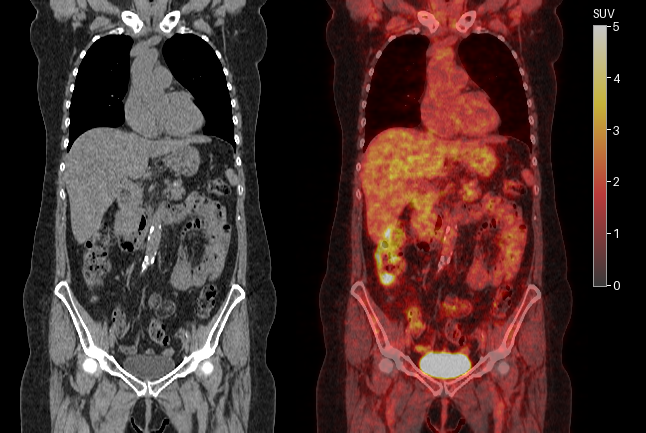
[18F]FDG PET/CT, coronal view; left: CT; right: fused PET/CT.
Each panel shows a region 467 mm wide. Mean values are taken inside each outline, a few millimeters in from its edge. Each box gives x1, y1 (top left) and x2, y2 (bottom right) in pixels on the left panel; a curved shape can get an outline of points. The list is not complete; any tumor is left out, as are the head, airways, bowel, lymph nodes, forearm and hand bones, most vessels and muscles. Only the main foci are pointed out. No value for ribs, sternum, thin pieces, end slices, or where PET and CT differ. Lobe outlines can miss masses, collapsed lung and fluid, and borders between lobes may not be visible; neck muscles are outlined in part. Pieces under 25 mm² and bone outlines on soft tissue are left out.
The plane lies in the middle of the trunk.
| Structure | Location | Uptake |
|---|---|---|
| urinary bladder | x1=123 y1=354 x2=173 y2=380 | peak above SUV 5, the top of the scale |
| liver | outline 96,127 118,129 122,133 135,135 144,141 185,141 190,137 203,137 204,141 190,141 189,143 178,145 167,153 148,156 145,171 138,177 127,177 123,180 123,185 117,196 114,197 114,200 101,217 97,230 86,241 78,243 70,226 69,199 64,175 66,156 71,144 82,133 | SUVmean 2.5 away from the focus |
| left lower lobe | x1=205 y1=131 x2=234 y2=147 | - |
| right lower lobe | outline 90,118 108,118 109,120 120,120 122,123 117,126 92,126 87,128 68,147 69,126 | SUVmean 0.5 |
| right middle lobe | x1=69 y1=86 x2=126 y2=125 | SUVmean 0.4 |
| left upper lobe | x1=163 y1=34 x2=232 y2=132 | SUVmean 0.4 |
| right upper lobe | x1=74 y1=36 x2=131 y2=89 | SUVmean 0.4 |
| pancreas | x1=120 y1=191 x2=140 y2=230 and x1=167 y1=180 x2=185 y2=200 | SUVmean 2.5 |
| spleen | x1=225 y1=169 x2=236 y2=185 | SUVmean 1.7 |
| stomach | x1=162 y1=144 x2=199 y2=175 | SUVmean 2.5 |
| left thyroid lobe | x1=151 y1=0 x2=161 y2=14 | - |
| right thyroid lobe | x1=138 y1=0 x2=150 y2=14 | - |
| myocardium | outline 176,90 189,92 204,116 203,125 187,136 170,136 162,132 158,125 158,116 163,125 173,131 187,131 197,125 198,114 185,96 174,96 173,98 167,96 169,92 175,92 | SUVmean 1.5 |
| right atrium | x1=124 y1=90 x2=156 y2=136 | SUVmean 1.7 |
| left ventricle | x1=157 y1=96 x2=197 y2=130 | SUVmean 1.9 |
| aorta | x1=130 y1=51 x2=162 y2=108 and x1=144 y1=217 x2=161 y2=260 | SUVmean 1.8 |
| left external iliac artery | x1=185 y1=330 x2=189 y2=340 | - |
| right common iliac artery | x1=140 y1=262 x2=148 y2=275 | - |
| right external iliac artery | x1=109 y1=324 x2=114 y2=335 | - |
| left external iliac or femoral vein | x1=183 y1=337 x2=189 y2=351 | - |
| right external iliac vein | x1=109 y1=334 x2=114 y2=348 | - |
| portal and splenic vein | x1=124 y1=180 x2=140 y2=190 and x1=163 y1=187 x2=168 y2=192 | - |
| pulmonary artery | x1=153 y1=67 x2=171 y2=87 | SUVmean 1.6 |
| left gluteus medius | x1=233 y1=302 x2=246 y2=355 | SUVmean 1.0 |
| right gluteus medius | x1=48 y1=302 x2=64 y2=355 | SUVmean 0.9 |
| left gluteus minimus | x1=221 y1=315 x2=234 y2=359 | SUVmean 1.1 |
| right gluteus minimus | x1=62 y1=304 x2=75 y2=351 | SUVmean 1.0 |
| left iliopsoas | outline 225,298 222,310 209,330 203,344 199,348 191,348 190,332 192,326 197,328 212,319 and x1=202 y1=369 x2=220 y2=393 | SUVmean 1.3 |
| right iliopsoas | outline 74,302 83,307 94,321 100,322 105,326 107,344 104,350 94,344 94,339 and x1=77 y1=375 x2=92 y2=393 | SUVmean 1.2 |
| left ilium, acetabulum and pubic bone | outline 233,283 236,283 242,289 244,295 229,311 218,334 217,344 212,353 209,355 207,353 204,357 201,357 194,370 188,372 185,376 176,376 156,396 149,395 148,382 161,379 175,369 185,356 189,356 191,352 199,351 204,346 223,310 | SUVmean 1.4 |
| right ilium, acetabulum and pubic bone | outline 65,279 73,305 86,326 93,344 101,351 112,356 117,365 132,377 145,384 145,393 143,395 137,395 134,388 130,387 126,381 115,374 110,374 107,370 103,370 99,365 98,359 85,353 68,307 54,293 57,283 | SUVmean 1.4 |
| right clavicle | x1=122 y1=11 x2=142 y2=33 | SUVmean 1.8 |
| left femur | x1=201 y1=360 x2=212 y2=374 | - |
| right femur | x1=82 y1=358 x2=97 y2=372 | - |
| right ribs | x1=110 y1=28 x2=122 y2=33 and x1=92 y1=36 x2=98 y2=40 and x1=80 y1=51 x2=84 y2=57 and x1=73 y1=67 x2=77 y2=76 and x1=70 y1=84 x2=73 y2=91 and x1=66 y1=101 x2=69 y2=108 and x1=66 y1=118 x2=68 y2=126 and x1=64 y1=139 x2=67 y2=145 and x1=60 y1=163 x2=63 y2=170 and x1=60 y1=189 x2=64 y2=198 | - |
| left ribs | x1=181 y1=28 x2=190 y2=33 and x1=202 y1=36 x2=207 y2=40 and x1=216 y1=51 x2=220 y2=57 and x1=223 y1=67 x2=227 y2=74 and x1=227 y1=82 x2=230 y2=89 and x1=231 y1=99 x2=234 y2=106 and x1=233 y1=116 x2=236 y2=125 and x1=235 y1=135 x2=238 y2=143 and x1=237 y1=156 x2=240 y2=164 and x1=238 y1=186 x2=241 y2=194 | - |
A focus of increased uptake lies over the liver, at x1=88 y1=229 x2=93 y2=239; peak above SUV 5, the top of the scale.
There is also increased uptake at x1=85 y1=274 x2=96 y2=282 and x1=79 y1=253 x2=83 y2=261 (highest among them: peak above SUV 5, the top of the scale), outside the named organs. Uptake is also increased at x1=84 y1=242 x2=88 y2=248 (peak SUV 4.3 in this picture).